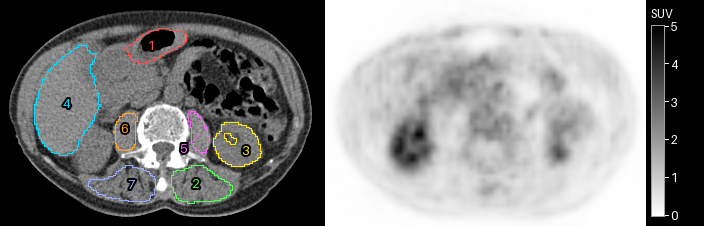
FDG PET/CT, axial slice; left: CT; right: PET, darker meaning more uptake.
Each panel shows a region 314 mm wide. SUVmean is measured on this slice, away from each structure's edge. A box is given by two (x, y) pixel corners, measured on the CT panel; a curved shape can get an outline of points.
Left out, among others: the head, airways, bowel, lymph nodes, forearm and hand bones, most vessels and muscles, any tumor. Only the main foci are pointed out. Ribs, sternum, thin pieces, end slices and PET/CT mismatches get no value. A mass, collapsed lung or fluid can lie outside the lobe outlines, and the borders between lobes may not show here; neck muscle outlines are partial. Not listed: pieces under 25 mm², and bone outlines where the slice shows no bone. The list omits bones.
The slice passes through the abdomen.
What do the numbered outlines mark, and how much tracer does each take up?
1: stomach, SUVmean about 0.5
2: left deep back muscles, SUVmean about 0.8
3: left kidney
4: liver, SUVmean about 1.2
5: left psoas, SUVmean about 1.0
6: right psoas, SUVmean about 0.8
7: right deep back muscles, SUVmean about 0.7
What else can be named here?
Gallbladder: (88, 44)-(101, 52)
Right kidney: (76, 127)-(109, 169); SUVmean about 3.4
Pancreas: (127, 67)-(152, 87); SUVmean about 2.2
Aorta: (164, 84)-(183, 103); SUVmean about 1.9
Inferior vena cava: (133, 91)-(157, 106)
Increased uptake in or close to the right kidney lies at (70, 138)-(77, 153), (83, 154)-(90, 161) and (89, 129)-(98, 138); highest among them: peak SUV 4.9 in this picture.